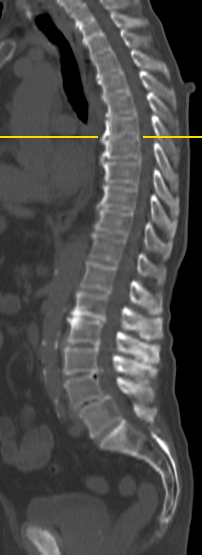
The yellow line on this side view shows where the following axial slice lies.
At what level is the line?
The slice is at T7.
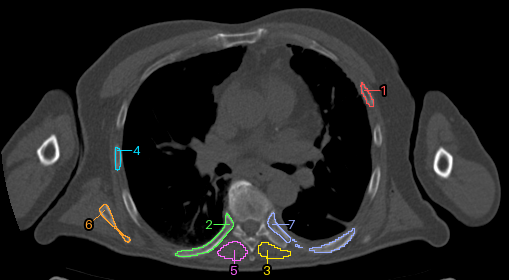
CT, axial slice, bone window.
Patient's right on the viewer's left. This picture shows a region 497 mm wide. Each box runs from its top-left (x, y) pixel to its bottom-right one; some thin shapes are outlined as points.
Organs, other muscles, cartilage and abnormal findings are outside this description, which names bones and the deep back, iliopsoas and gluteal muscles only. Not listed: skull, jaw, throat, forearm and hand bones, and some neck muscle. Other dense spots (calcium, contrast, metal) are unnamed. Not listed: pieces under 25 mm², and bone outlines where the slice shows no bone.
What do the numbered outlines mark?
1: left 5th rib
2: right 8th rib
3: left deep back muscles
4: right 6th rib
5: right deep back muscles
6: right scapula
7: left 8th rib
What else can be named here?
T7 vertebra: (229, 180) to (268, 221) and (237, 236) to (259, 250)
Part of T8: (257, 224) to (287, 247) and (234, 225) to (245, 235)
Left 4th rib: (311, 40) to (336, 59)
Left 6th rib: (374, 125) to (380, 146)
Left 7th rib: (368, 167) to (379, 199)
Right 4th rib: (141, 54) to (173, 79)
Right 5th rib: (117, 104) to (126, 127)
Right 7th rib: (123, 191) to (139, 226)
Sternum: (221, 30) to (258, 46)
Left humerus: (433, 147) to (452, 178)
Right humerus: (37, 134) to (59, 166)